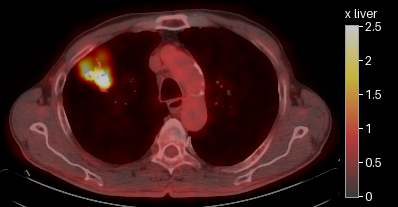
PET/CT with FDG, axial view; PET fused with CT.
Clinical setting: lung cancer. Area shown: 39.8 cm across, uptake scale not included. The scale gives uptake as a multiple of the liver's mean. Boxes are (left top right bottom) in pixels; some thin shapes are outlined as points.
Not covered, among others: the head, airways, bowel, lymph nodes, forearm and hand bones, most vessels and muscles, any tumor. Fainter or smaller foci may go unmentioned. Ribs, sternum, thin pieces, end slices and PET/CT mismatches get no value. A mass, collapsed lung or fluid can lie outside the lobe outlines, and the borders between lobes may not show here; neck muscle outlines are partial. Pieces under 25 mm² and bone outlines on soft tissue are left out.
Chest.
Lower lobe of the left lung (189 132 258 165): about 0.2 x liver. Lower lobe of the right lung: (118 145 149 162). The upper lobe of the left lung is at (180 29 278 144), about 0.2 x liver. Upper lobe of the right lung, (64 31 167 162), about 0.2 x liver. The aorta is at (166 50 206 130), about 0.7 x liver. Left paraspinal muscles (174 166 199 182): about 0.3 x liver. Right paraspinal muscles, (138 164 166 183), about 0.4 x liver. Left scapula at outline 298,126 305,127 307,130 291,142 285,155 258,167 252,173 250,180 234,182 237,176 282,155 288,148 294,129. Right scapula: outline 38,122 45,125 47,141 53,149 70,162 100,176 102,183 100,184 94,178 86,179 85,172 80,167 69,163 49,148 45,136 31,129 31,126. The sternum is at (155 15 189 30). Vertebrae (parts of two levels), (164 119 183 131) and (150 127 199 172), about 0.6 x liver. The right ribs are at (72 49 87 61) and (55 77 64 93) and (59 109 70 135). The left ribs are at (257 45 273 60) and (278 85 285 111) and (187 137 191 150) and outline 269,140 263,153 249,166 236,172 224,171 230,170 251,155 261,144.
Focal uptake in the right lung field, in or next to the upper lobe of the right lung, at (79 59 111 88): peak above the display maximum of 2.5 x liver.